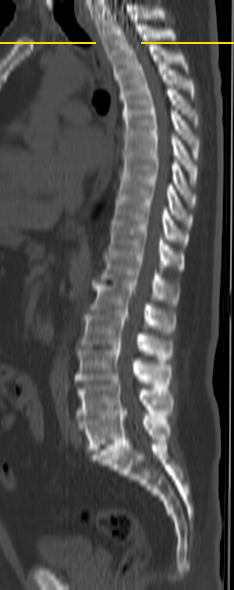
The yellow line on this side view shows where the following axial slice lies.
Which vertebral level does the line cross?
Level: T2.
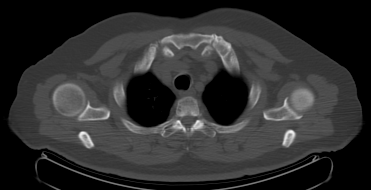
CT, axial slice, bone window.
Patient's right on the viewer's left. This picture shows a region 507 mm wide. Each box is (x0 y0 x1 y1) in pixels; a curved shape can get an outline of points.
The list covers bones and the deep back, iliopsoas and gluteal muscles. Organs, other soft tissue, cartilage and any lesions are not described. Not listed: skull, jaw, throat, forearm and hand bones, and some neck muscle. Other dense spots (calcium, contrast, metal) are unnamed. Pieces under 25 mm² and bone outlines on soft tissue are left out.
The T2 vertebra is at (176 97 198 116). Part of T3 at (191 120 215 136) and (162 120 184 136). The left 1st rib is at (217 37 238 70). Left 2nd rib at (249 84 261 107). The left 3rd rib is at outline 202,117 208,122 222,127 233,126 248,118 249,120 243,127 233,132 219,132 206,124. Right 1st rib at (134 44 155 72). Right 2nd rib: (114 84 124 106). Right 3rd rib at outline 174,116 171,124 154,133 134,132 125,126 122,120 126,120 137,127 148,129 162,125. Sternum at (164 33 209 48). Left clavicle: (201 45 213 56). Right clavicle: (161 46 173 57). Left humerus: (287 86 314 114). Right humerus at (52 82 87 118). Left scapula at (263 98 302 121) and (282 129 297 146). The right scapula is at (73 101 110 121) and (77 131 93 147). The left deep back muscles are at (192 133 214 152). The right deep back muscles are at (160 132 183 152).